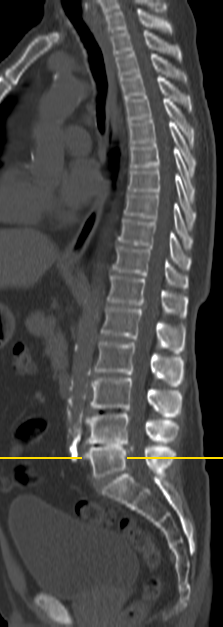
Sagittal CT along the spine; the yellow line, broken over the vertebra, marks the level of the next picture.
The slice is at L5.
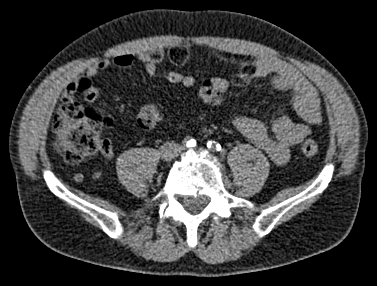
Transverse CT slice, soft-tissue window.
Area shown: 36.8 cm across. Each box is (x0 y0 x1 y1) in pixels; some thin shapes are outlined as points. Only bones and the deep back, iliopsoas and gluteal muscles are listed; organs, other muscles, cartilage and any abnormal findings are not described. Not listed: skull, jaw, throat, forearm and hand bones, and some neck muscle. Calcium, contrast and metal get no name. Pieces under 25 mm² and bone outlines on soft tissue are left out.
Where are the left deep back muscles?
At (202 223 251 260).
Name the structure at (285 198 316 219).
Left gluteus medius.
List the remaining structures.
L5 vertebra: outline 202,155 217,167 224,190 251,205 229,207 224,212 227,216 211,211 197,224 194,245 188,242 186,224 174,216 165,216 171,205 169,198 189,215 201,214 212,198 205,193 168,193 165,187 175,163 201,158
Right deep back muscles: (126 217 185 259)
Right ilium: outline 46,167 72,194 98,208 116,212 122,226 121,236 116,239 109,236 91,214 51,191 43,177
Right iliacus: (92 198 111 207)
Right psoas: (117 149 157 191)
Right gluteus medius: (78 211 96 225)
Left ilium: outline 328,163 333,163 333,173 325,188 295,203 264,236 258,236 252,228 255,218 265,209 304,191
Left psoas: (228 144 267 193)